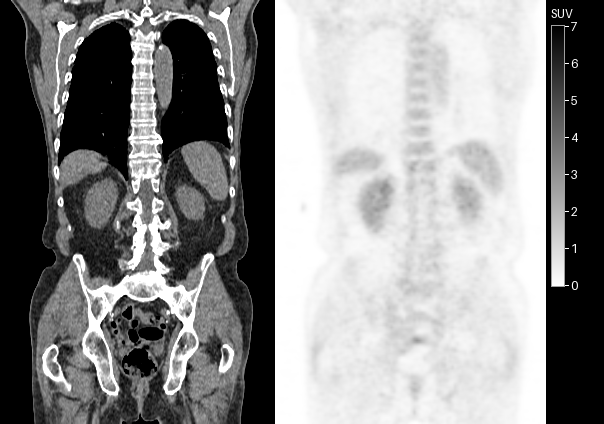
18F-FDG PET/CT, coronal view; CT on the left, PET in inverted gray scale on the right.
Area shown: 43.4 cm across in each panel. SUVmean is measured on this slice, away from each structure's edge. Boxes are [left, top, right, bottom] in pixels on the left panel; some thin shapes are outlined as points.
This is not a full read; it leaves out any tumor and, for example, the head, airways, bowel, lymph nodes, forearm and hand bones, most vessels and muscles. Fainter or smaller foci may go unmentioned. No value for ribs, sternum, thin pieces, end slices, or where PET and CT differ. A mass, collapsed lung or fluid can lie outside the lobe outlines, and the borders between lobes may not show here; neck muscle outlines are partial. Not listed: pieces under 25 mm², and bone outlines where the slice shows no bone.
The plane lies in the back part of the trunk.
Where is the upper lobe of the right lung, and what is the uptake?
At [74, 23, 130, 65]; mean SUV 0.3.
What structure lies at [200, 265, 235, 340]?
Left gluteus medius, mean SUV 0.6.
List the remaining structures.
Right femur: [42, 343, 69, 389]; mean SUV 0.4
Spleen: [181, 141, 228, 200]; mean SUV 1.4
Left ribs: outline 167,13 177,13 182,17 185,17 186,15 197,17 202,25 197,22 192,22 188,18 168,18 166,20 and [154, 32, 159, 38] and [208, 34, 216, 42] and [214, 49, 219, 57] and [218, 66, 223, 76] and [220, 84, 226, 97] and [225, 105, 230, 117] and [228, 128, 232, 142] and [231, 156, 233, 168] and [230, 188, 233, 196] and [222, 216, 225, 222]
Upper lobe of the left lung: [162, 19, 210, 53]; mean SUV 0.3
Left femur: [219, 343, 233, 372]; mean SUV 0.5
Left gluteus minimus: [198, 328, 205, 337]
Sacrum: [100, 274, 184, 310]; mean SUV 1.1
Left paraspinal muscles: [151, 0, 167, 12]; mean SUV 0.7
Right gluteus medius: [44, 263, 80, 346]; mean SUV 0.6
Right iliacus muscle: [90, 280, 101, 286]
Right kidney: [83, 178, 117, 228]; mean SUV 2.3
Right paraspinal muscles: [123, 0, 141, 12]; mean SUV 0.6
Left scapula: outline 225,8 228,8 226,23 231,49 233,73 232,95 228,93 228,88 231,85 232,79 230,49 226,28 222,22 209,14 212,11 213,13 217,13 218,15; mean SUV 0.6
Right gluteus maximus: [59, 400, 75, 421] and [41, 319, 47, 331]; mean SUV 0.4
Right iliac bone, acetabulum and ischium: outline 75,253 78,253 82,259 83,279 87,288 91,291 99,289 108,308 99,323 99,327 111,356 111,372 113,373 114,382 118,386 117,395 109,395 102,389 93,362 82,352 81,341 89,324 88,306 86,296 79,282 78,270 72,260; mean SUV 0.6
Left iliacus muscle: [184, 274, 198, 286]
Right ribs: outline 118,11 124,11 125,16 122,18 110,18 109,20 104,20 103,22 96,23 88,29 95,19 104,17 110,13 117,13 and [129, 28, 134, 35] and [74, 38, 81, 48] and [68, 54, 74, 65] and [65, 73, 70, 83] and [62, 92, 67, 104] and [57, 114, 62, 127] and [54, 139, 58, 151] and [53, 165, 58, 179] and [57, 197, 62, 205] and [67, 225, 69, 230]
Lower lobe of the left lung: [161, 45, 229, 155]; mean SUV 0.3
Left gluteus maximus: [208, 392, 224, 417] and [232, 321, 239, 342]; mean SUV 0.4
Right gluteus minimus: [81, 308, 85, 322] and [77, 334, 80, 339]
Left iliac bone, acetabulum and ischium: outline 206,253 212,253 214,258 209,265 207,275 203,278 195,300 192,327 197,336 198,346 186,360 184,376 178,389 172,395 167,395 163,385 168,378 173,345 183,327 182,321 173,310 178,305 184,291 188,293 198,286 201,279 201,265; mean SUV 0.7
Left kidney: [175, 186, 205, 219]; mean SUV 1.9
Vertebrae (parts of 17 levels): [143, 0, 149, 5] and [140, 6, 152, 16] and [126, 9, 142, 23] and [150, 11, 167, 23] and [133, 32, 153, 48] and [132, 47, 153, 61] and [132, 62, 152, 76] and [132, 77, 153, 89] and [131, 92, 153, 106] and [131, 107, 155, 121] and [131, 124, 156, 138] and [129, 141, 160, 157] and [129, 159, 160, 177] and [131, 178, 139, 192] and [150, 178, 158, 190] and [128, 199, 141, 213] and [153, 199, 162, 211] and [132, 214, 144, 235] and [149, 214, 169, 235] and [116, 221, 120, 228] and [131, 233, 144, 252] and [152, 233, 177, 252] and [120, 251, 139, 269] and outline 154,259 167,268 165,273 160,274 161,277 136,273 143,272 144,270 153,270 155,272 156,266 154,265; mean SUV 1.4
Aorta: [154, 45, 172, 112]; mean SUV 1.2
Right scapula: outline 59,21 62,21 63,23 66,23 67,24 73,24 73,27 71,27 70,29 69,29 68,31 67,31 66,33 65,33 64,35 62,36 61,38 61,40 59,43 59,50 58,51 58,55 57,56 57,59 56,60 56,67 58,71 58,91 57,92 57,95 56,96 56,100 58,103 58,112 54,112 54,96 56,93 56,90 57,89 57,77 56,76 56,56 57,55 57,51 58,50 58,43 59,42 59,30 57,27 57,23 58,23; mean SUV 1.0
Liver: [60, 150, 106, 181]; mean SUV 1.6
Right clavicle: [64, 0, 78, 3]
Lower lobe of the right lung: [58, 53, 131, 177]; mean SUV 0.3